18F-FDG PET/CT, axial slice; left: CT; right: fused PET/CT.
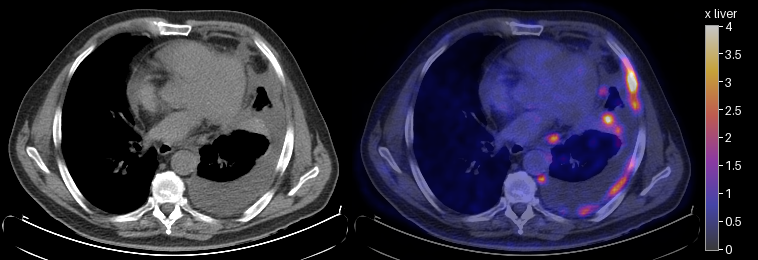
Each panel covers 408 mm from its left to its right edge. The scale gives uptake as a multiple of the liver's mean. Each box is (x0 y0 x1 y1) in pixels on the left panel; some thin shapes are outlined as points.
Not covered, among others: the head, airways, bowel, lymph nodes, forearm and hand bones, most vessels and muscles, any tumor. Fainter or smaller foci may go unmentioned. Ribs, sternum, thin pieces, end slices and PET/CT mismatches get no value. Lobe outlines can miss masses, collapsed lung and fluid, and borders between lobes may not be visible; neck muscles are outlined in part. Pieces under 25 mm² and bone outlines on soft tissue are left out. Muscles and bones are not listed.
The slice passes through the chest.
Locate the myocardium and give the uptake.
Outline 218,56 235,57 241,61 246,74 246,86 237,109 227,118 213,121 207,114 223,108 235,93 238,82 235,69 229,64 221,64 198,86 188,83 187,80 206,62; mean uptake 0.6 times the liver's.
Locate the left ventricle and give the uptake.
At (183 64 237 114); mean uptake 0.7 times the liver's.
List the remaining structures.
Aorta: (170 150 198 175) and (161 81 182 102); mean uptake 0.7 times the liver's
Right ventricle: (152 41 219 79); mean uptake 0.6 times the liver's
Left atrium: (151 103 205 142); mean uptake 0.7 times the liver's
Right lower lobe: (62 130 158 213); mean uptake 0.4 times the liver's
Right atrium: (126 68 158 111); mean uptake 0.7 times the liver's
Right middle lobe: (61 34 147 142); mean uptake 0.3 times the liver's
Increased uptake in the chest, left of the midline, next to a left rib covers (270 61 288 111) (peak over 4 x liver, where the scale ends). A focus of increased uptake lies in the chest, left of the midline, at (249 112 269 137); peak over 4 x liver, where the scale ends. A focus of increased uptake lies in the chest, left of the midline, at (195 133 207 143); peak uptake 3.2 times the liver's mean. A focus of increased uptake lies in the chest, left of the midline, next to a left rib, at (256 158 279 196); peak uptake 3.2 times the liver's mean. There is a focus of increased uptake in the chest, left of the midline, next to the aorta (peak uptake 3.1 times the liver's mean), at (185 176 193 183). Focal uptake in the chest, left of the midline, at (227 206 241 215): peak uptake 2.2 times the liver's mean.